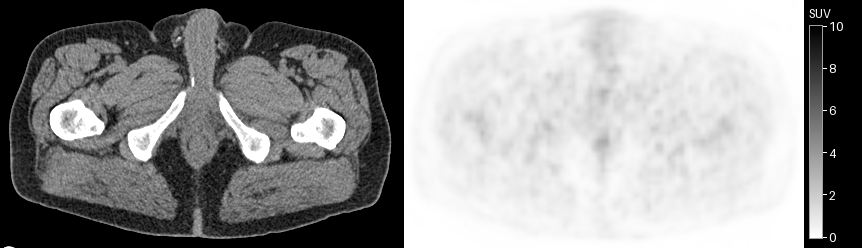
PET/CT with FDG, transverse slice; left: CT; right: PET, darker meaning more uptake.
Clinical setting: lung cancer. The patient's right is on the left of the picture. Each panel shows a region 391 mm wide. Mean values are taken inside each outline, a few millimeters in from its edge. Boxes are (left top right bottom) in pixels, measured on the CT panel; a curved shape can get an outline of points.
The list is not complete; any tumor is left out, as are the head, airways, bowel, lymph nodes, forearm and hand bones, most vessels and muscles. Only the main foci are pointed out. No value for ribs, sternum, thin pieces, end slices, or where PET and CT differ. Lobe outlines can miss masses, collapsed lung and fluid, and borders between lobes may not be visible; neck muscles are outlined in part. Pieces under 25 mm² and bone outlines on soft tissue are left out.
Pelvis.
Left gluteus maximus, (223 159 353 220), SUVmean 0.7. The right gluteus maximus is at (42 150 173 216), SUVmean 0.7. Right iliopsoas at (85 87 99 103). Left inferior pubic (ischiopubic) ramus and ischium outline 219,94 246,127 267,136 268,150 261,161 254,161 243,152 239,137 220,110: SUVmean 1.1. Right inferior pubic (ischiopubic) ramus and ischium outline 182,91 184,103 159,134 150,156 137,158 129,147 129,131 153,125: SUVmean 1.2. The left femur is at (292 107 345 148), SUVmean 1.3. Right femur (50 100 103 140): SUVmean 1.3.